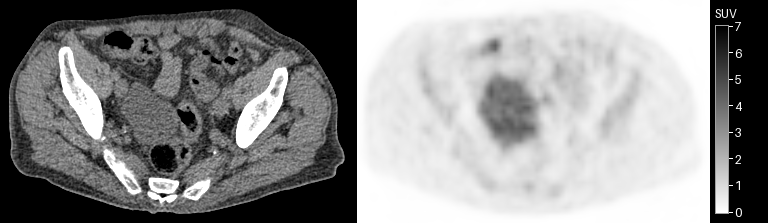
18F-FDG PET/CT, axial slice; CT on the left, PET in inverted gray scale on the right.
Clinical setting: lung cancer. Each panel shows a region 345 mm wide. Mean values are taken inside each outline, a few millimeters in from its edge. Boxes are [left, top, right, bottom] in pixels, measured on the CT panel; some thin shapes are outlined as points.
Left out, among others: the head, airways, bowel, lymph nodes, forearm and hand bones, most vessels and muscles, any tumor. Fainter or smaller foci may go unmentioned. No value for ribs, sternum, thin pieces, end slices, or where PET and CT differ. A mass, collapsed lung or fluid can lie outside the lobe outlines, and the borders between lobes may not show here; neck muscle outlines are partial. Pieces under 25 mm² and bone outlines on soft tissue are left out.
The slice passes through the pelvis.
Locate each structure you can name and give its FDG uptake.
Outlined structures:
Urinary bladder: [126, 90, 158, 109]; peak SUV 4.5 in this picture
Left iliac artery: [223, 83, 231, 97]
Right iliac artery: [114, 69, 119, 79]
Left external iliac vein: [212, 95, 228, 116]; SUVmean 1.4
Right iliac vein: [115, 80, 127, 96]
Left gluteus maximus: outline 306,146 313,146 313,159 304,168 238,191 217,202 204,202 206,192 251,164; SUVmean 0.6
Right gluteus maximus: outline 26,126 54,135 98,168 113,175 122,193 106,193 38,160 27,139; SUVmean 0.5
Left gluteus medius: outline 308,81 316,84 325,101 324,122 316,142 252,157 252,152 269,138 284,132 303,114 303,89; SUVmean 0.6
Right gluteus medius: outline 35,57 40,60 43,97 82,143 60,131 46,130 24,119 20,105 21,75 27,63; SUVmean 0.6
Left gluteus minimus: outline 297,74 305,78 305,83 296,114 279,130 265,137 265,132 288,103 289,84; SUVmean 0.6
Right gluteus minimus: outline 47,49 53,49 56,54 57,83 76,112 79,126 61,113 47,93 43,80; SUVmean 0.6
Left iliopsoas: [231, 52, 291, 103]; SUVmean 0.7
Right iliopsoas: [64, 37, 111, 94]; SUVmean 0.8
Left ilium: [237, 67, 287, 147]; SUVmean 1.5
Right ilium: [60, 46, 103, 139] and [104, 150, 114, 164]; SUVmean 1.3
Sacrum: [148, 178, 177, 201] and [115, 163, 140, 193] and [183, 180, 208, 199]; SUVmean 1.2
On PET there is increased uptake at [132, 86, 137, 98], [145, 98, 156, 105] and [159, 105, 172, 113], in or next to the urinary bladder (highest among them: peak SUV 4.5 in this picture).
Further areas of uptake in the abdomen or pelvis: [133, 117, 175, 134]; peak SUV 4.6 in this picture.